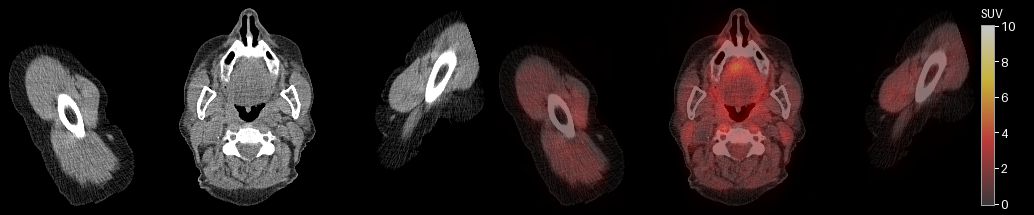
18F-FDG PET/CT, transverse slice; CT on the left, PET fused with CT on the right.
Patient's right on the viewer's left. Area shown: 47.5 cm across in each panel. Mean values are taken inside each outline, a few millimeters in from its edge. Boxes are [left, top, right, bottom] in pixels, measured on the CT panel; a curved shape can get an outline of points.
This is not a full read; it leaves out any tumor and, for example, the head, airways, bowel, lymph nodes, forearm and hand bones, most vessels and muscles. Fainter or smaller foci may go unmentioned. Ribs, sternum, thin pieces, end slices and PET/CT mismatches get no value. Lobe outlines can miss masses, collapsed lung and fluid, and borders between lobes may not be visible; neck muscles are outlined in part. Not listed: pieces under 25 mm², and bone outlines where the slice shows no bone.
Level of the middle cervical spine.
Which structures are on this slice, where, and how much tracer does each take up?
Left humerus [426, 47, 457, 100]: SUVmean about 1.0. Right humerus, [57, 92, 83, 136], SUVmean about 0.8. Cervical vertebra at [223, 128, 274, 156].
An area of increased uptake lies at the level of the middle of the neck, near the midline, in front of the spine, covering [233, 58, 276, 131]; peak SUV 4.8 in this picture. There is a focus of increased uptake at the level of the middle of the neck, right of the midline, next to the spine (peak SUV 4.4 in this picture), at [219, 86, 241, 132].